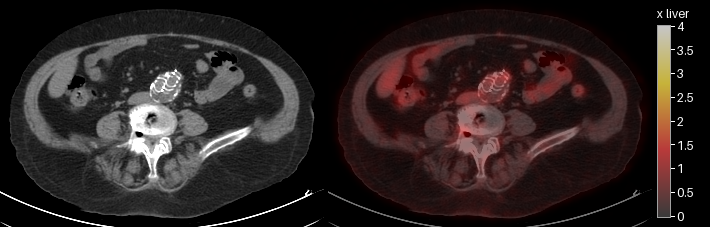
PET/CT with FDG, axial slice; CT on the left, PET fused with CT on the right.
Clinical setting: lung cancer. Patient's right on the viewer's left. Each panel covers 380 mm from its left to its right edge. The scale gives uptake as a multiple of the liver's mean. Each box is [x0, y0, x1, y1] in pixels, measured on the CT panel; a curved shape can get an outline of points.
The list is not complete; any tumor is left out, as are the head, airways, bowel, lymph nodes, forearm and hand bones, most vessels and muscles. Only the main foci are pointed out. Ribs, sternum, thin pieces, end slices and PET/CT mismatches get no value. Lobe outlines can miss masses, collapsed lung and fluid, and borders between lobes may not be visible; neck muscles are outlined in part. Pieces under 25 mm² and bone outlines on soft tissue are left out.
Lower abdomen, at the iliac crests.
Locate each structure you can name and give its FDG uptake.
| Structure | Location | Uptake |
|---|---|---|
| liver | [48, 58, 76, 97] | here 0.9 times the whole liver's mean |
| aorta | [153, 77, 176, 101] | - |
| inferior vena cava | [129, 93, 146, 103] | - |
| left deep back muscles | [160, 152, 200, 187] | mean uptake 0.4 times the liver's |
| right deep back muscles | [97, 152, 147, 187] | mean uptake 0.3 times the liver's |
| left psoas | [180, 112, 205, 134] | mean uptake 0.3 times the liver's |
| right psoas | [98, 113, 121, 140] | mean uptake 0.4 times the liver's |
| left ilium | outline 245,128 249,129 245,136 203,158 201,156 200,152 207,144 | - |
| vertebrae (parts of two levels) | [130, 106, 162, 134] and [160, 137, 171, 151] and [132, 138, 143, 149] and [119, 140, 132, 149] and outline 139,143 144,144 151,154 160,144 166,150 156,160 154,177 149,177 150,167 146,156 136,150 | - |